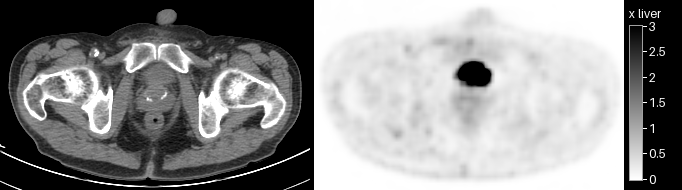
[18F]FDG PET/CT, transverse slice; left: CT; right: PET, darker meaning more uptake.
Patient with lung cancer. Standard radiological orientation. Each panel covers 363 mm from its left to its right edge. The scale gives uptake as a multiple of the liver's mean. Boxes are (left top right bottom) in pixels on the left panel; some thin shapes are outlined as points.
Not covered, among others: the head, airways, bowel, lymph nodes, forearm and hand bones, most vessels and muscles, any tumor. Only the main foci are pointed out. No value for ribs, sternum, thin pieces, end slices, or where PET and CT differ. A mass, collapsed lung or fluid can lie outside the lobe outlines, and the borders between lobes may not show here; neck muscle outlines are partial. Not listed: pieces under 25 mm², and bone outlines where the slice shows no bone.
The slice passes through the pelvis.
[{"structure": "urinary bladder", "location": "(141 62 174 85)", "uptake": "peak over 3 x liver, where the scale ends"}, {"structure": "left femoral artery", "location": "(216 54 225 58)"}, {"structure": "right femoral artery", "location": "(90 49 97 56)"}, {"structure": "left femoral vein", "location": "(209 57 214 62)"}, {"structure": "right femoral vein", "location": "(99 53 104 57)"}, {"structure": "left gluteus maximus", "location": "(166 129 270 169)", "uptake": "mean uptake 0.3 times the liver's"}, {"structure": "right gluteus maximus", "location": "outline 32,120 58,123 92,141 132,155 136,164 127,167 66,153 50,144 32,126", "uptake": "mean uptake 0.4 times the liver's"}, {"structure": "left iliopsoas", "location": "(231 53 257 73)", "uptake": "mean uptake 0.2 times the liver's"}, {"structure": "right iliopsoas", "location": "(62 49 85 62)", "uptake": "mean uptake 0.4 times the liver's"}, {"structure": "left ischium", "location": "(198 92 227 137)", "uptake": "mean uptake 0.4 times the liver's"}, {"structure": "left pubic bone", "location": "(158 44 190 73)", "uptake": "mean uptake 0.6 times the liver's"}, {"structure": "right ischium", "location": "(82 88 112 133)", "uptake": "mean uptake 0.5 times the liver's"}, {"structure": "right pubic bone", "location": "(124 43 155 72)", "uptake": "mean uptake 0.7 times the liver's"}, {"structure": "left femur", "location": "(213 69 285 127)", "uptake": "mean uptake 0.3 times the liver's"}, {"structure": "right femur", "location": "(23 66 98 119)", "uptake": "mean uptake 0.3 times the liver's"}]